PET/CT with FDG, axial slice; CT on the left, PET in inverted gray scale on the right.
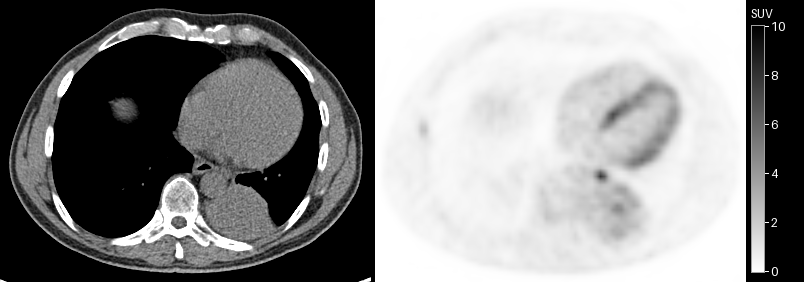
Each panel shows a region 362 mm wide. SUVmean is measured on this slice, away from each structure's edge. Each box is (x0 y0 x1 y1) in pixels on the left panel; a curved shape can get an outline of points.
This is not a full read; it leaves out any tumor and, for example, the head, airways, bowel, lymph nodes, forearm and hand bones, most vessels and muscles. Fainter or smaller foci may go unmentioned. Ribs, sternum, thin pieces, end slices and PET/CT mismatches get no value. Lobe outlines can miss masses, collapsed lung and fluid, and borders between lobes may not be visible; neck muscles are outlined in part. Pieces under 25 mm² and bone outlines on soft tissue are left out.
Thoracic level.
On this slice:
- Left lower lobe: outline 317,151 315,169 299,203 280,224 271,215 265,196 251,181 238,176 261,174 267,170 268,173 281,174 294,162 307,159 308,154 316,156; SUVmean 0.4
- Right lower lobe: (52 88 193 236); SUVmean 0.5
- Right middle lobe: (69 36 222 126); SUVmean 0.4
- Left upper lobe: outline 271,53 281,54 301,71 321,120 316,155 308,153 307,158 294,161 281,173 268,170 284,161 297,143 307,122 308,106 303,89 280,69; SUVmean 0.5
- Myocardium: outline 283,80 295,88 301,99 304,110 301,132 293,146 279,158 258,166 249,164 245,156 259,156 275,150 293,130 296,121 293,97 285,90 273,90 253,109 234,116 227,127 226,114 259,88; SUVmean 4.4
- Left atrium: (211 133 244 156); SUVmean 1.8
- Right atrium: (179 88 222 146); SUVmean 1.5
- Left ventricle: (226 90 295 155); SUVmean 2.5
- Right ventricle: (206 60 282 119); SUVmean 1.7
- Aorta: (200 173 227 198); SUVmean 1.8
- Inferior vena cava: (180 136 201 149)
- Left deep back muscles: (183 239 224 261); SUVmean 0.8
- Right deep back muscles: (137 237 173 258); SUVmean 0.9
- Sternum: (188 26 213 41)
- Vertebrae (parts of two levels): (146 178 208 244) and (175 244 182 257); SUVmean 1.4
- Right ribs: (99 28 124 50) and (57 71 71 96) and (45 128 51 156) and (54 196 76 230) and outline 157,211 161,215 161,222 141,241 133,244 114,243 145,227
- Left ribs: (293 59 313 81) and (320 102 327 126) and (317 145 327 170) and (285 199 307 230) and (197 216 207 229) and (209 231 248 250)
Focal uptake in the chest, left of the midline, next to the aorta, at (220 170 233 182): peak SUV 7.9 in this picture. A focus of increased uptake lies in the chest, left of the midline, at (234 202 252 218); peak SUV 4.6 in this picture. There is a focus of increased uptake in the chest, left of the midline, next to the left lower lobe (peak SUV 3.6 in this picture), at (239 187 261 206). There is a focus of increased uptake in the chest, left of the midline (peak SUV 3.2 in this picture), at (237 227 246 235).